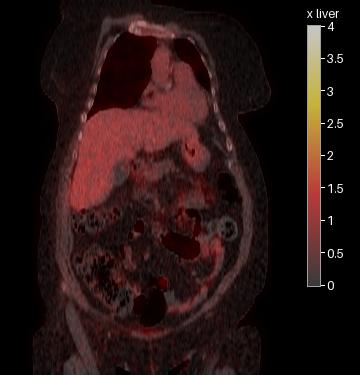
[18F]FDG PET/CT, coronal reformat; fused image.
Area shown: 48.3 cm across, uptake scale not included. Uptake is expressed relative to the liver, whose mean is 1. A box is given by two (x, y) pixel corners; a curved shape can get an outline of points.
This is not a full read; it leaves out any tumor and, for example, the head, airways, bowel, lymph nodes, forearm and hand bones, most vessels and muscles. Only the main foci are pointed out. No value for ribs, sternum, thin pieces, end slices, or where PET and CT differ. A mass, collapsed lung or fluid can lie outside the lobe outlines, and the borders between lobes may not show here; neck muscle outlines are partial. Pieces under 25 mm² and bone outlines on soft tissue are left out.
The plane lies in the front part of the trunk.
Gallbladder, (114, 159)-(129, 186), mean uptake 0.3 times the liver's. Liver (70, 109)-(198, 208): mean uptake on this slice 0.9 times the whole liver's mean. Right lower lobe at (90, 109)-(93, 115). Right middle lobe (92, 78)-(146, 111): mean uptake 0.3 times the liver's. The left upper lobe is at outline (175, 41) (188, 41) (195, 52) (198, 53) (208, 75) (208, 90) (199, 80) (191, 62) (181, 58) (174, 46), mean uptake 0.3 times the liver's. The right upper lobe is at (101, 34)-(156, 80), mean uptake 0.3 times the liver's. Pancreas at (144, 159)-(178, 180). Stomach, (181, 141)-(209, 171), mean uptake 0.8 times the liver's. The right atrium is at (141, 81)-(158, 105), mean uptake 0.7 times the liver's. Right ventricle, (155, 72)-(206, 121), mean uptake 0.7 times the liver's. Aorta (151, 47)-(168, 83): mean uptake 0.8 times the liver's. Portal and splenic vein: (135, 144)-(141, 149). Pulmonary artery: (175, 66)-(185, 71). Sternum at (137, 22)-(172, 36). Right ribs at (114, 34)-(118, 40) and (103, 50)-(106, 58) and (97, 69)-(100, 74) and (94, 84)-(96, 93) and (89, 100)-(92, 108) and (81, 112)-(85, 121) and (78, 131)-(80, 140) and (73, 150)-(76, 158). Left ribs: (201, 56)-(204, 61) and (208, 72)-(211, 77) and (212, 87)-(214, 96) and (214, 103)-(217, 111) and (218, 122)-(224, 130) and (226, 137)-(231, 149).